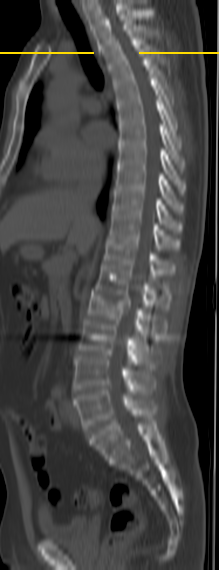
The yellow line on this side view shows where the following axial slice lies.
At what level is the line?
The line crosses the T3 vertebral body.
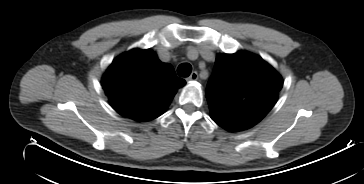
Axial CT, soft-tissue window.
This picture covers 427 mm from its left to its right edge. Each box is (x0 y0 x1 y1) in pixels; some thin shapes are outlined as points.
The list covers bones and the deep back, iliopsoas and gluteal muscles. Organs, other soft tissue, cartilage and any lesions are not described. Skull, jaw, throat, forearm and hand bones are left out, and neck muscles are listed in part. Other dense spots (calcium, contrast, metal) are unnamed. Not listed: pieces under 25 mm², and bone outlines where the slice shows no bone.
The T3 vertebra is at (179 83 202 106) and outline 176,111 183,112 186,115 200,115 200,117 189,126 186,133 184,124 176,114. Part of T4: (161 117 173 126) and (202 122 211 132). The left rib 1 is at (225 39 239 53). Left rib 2: (261 51 276 66). The left rib 3 is at (284 77 290 88). The left rib 4 is at (274 96 285 112) and (204 114 216 127). The right rib 1 is at (129 35 153 49). Right rib 2: (100 56 111 67). Right rib 3 at (94 80 100 93). The right rib 4 is at (101 101 117 118) and (158 112 170 121). Sternum: (165 24 214 42). Right clavicle at (160 34 169 45). The left scapula is at outline 301,109 311,113 309,116 300,116 293,126 276,140 273,148 277,155 269,156 260,144 239,147 246,141 259,139 264,142 271,141 291,126. The right scapula is at outline 69,101 75,105 82,118 96,129 107,126 112,132 119,130 117,131 129,136 131,141 125,138 116,139 122,138 117,134 104,138 101,148 95,147 95,134 72,110 58,107 59,104. Left paraspinal muscles at (190 123 211 144). Right paraspinal muscles: (158 120 182 142).